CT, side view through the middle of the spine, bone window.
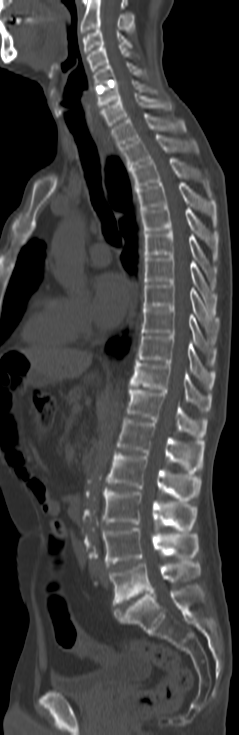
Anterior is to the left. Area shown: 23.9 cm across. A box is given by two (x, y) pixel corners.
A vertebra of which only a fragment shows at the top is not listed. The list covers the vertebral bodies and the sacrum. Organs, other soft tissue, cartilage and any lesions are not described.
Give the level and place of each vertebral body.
[{"structure": "C2", "location": "(80, 0)-(99, 32) (only partly shown)"}, {"structure": "C3", "location": "(84, 32)-(101, 47)"}, {"structure": "C4", "location": "(89, 49)-(107, 67)"}, {"structure": "C5", "location": "(95, 68)-(112, 83)"}, {"structure": "C6", "location": "(98, 84)-(118, 104)"}, {"structure": "C7", "location": "(102, 104)-(124, 123)"}, {"structure": "T1", "location": "(112, 122)-(136, 143)"}, {"structure": "T2", "location": "(124, 142)-(147, 164)"}, {"structure": "T3", "location": "(133, 163)-(158, 185)"}, {"structure": "T4", "location": "(139, 186)-(166, 208)"}, {"structure": "T5", "location": "(141, 210)-(169, 230)"}, {"structure": "T6", "location": "(144, 234)-(172, 254)"}, {"structure": "T7", "location": "(144, 258)-(174, 281)"}, {"structure": "T8", "location": "(144, 285)-(174, 305)"}, {"structure": "T9", "location": "(141, 312)-(174, 332)"}, {"structure": "T10", "location": "(139, 336)-(172, 359)"}, {"structure": "T11", "location": "(133, 363)-(169, 389)"}, {"structure": "T12", "location": "(128, 390)-(163, 417)"}, {"structure": "L1", "location": "(119, 420)-(154, 450)"}, {"structure": "L2", "location": "(108, 454)-(146, 485)"}, {"structure": "L3", "location": "(104, 491)-(140, 521)"}, {"structure": "L4", "location": "(104, 529)-(140, 563)"}, {"structure": "L5", "location": "(111, 564)-(149, 601)"}, {"structure": "sacrum and coccyx", "location": "(116, 591)-(220, 725)"}]